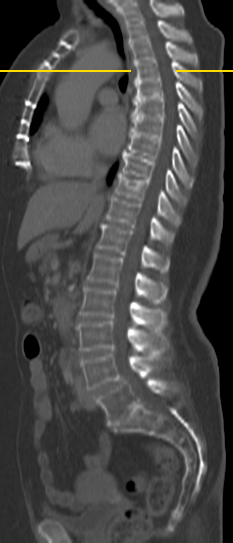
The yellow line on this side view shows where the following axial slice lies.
The slice is at T4.
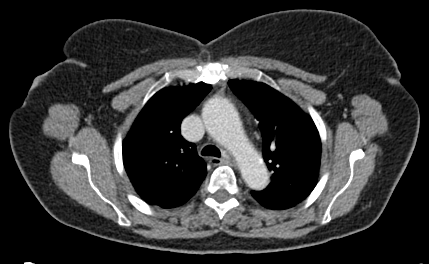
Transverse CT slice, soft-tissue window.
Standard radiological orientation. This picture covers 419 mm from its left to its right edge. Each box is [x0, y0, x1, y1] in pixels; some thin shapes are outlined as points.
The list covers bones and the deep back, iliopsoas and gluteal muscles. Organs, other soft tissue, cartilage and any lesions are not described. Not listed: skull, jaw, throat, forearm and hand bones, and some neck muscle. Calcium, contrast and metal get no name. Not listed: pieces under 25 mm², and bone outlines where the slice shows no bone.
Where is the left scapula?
Outline 358,149 363,152 363,156 354,162 350,182 335,198 330,207 330,218 324,221 323,218 329,204 350,177 350,154.
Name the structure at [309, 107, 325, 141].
Left 3rd rib.
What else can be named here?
Right scapula: outline 75,153 86,156 93,185 125,217 126,224 119,223 115,209 92,187 87,170 72,160
Left 2nd rib: [266, 76, 279, 89] and [257, 72, 262, 80]
Left 4th rib: [304, 174, 327, 206]
Right deep back muscles: [183, 207, 218, 228]
Right 3rd rib: [114, 138, 123, 174]
Left deep back muscles: [225, 209, 259, 229]
Right 2nd rib: [143, 81, 166, 103]
Right 4th rib: [128, 195, 152, 214]
Sternum: [199, 63, 227, 82]
T4 vertebra: [208, 166, 236, 192] and [205, 200, 238, 217]